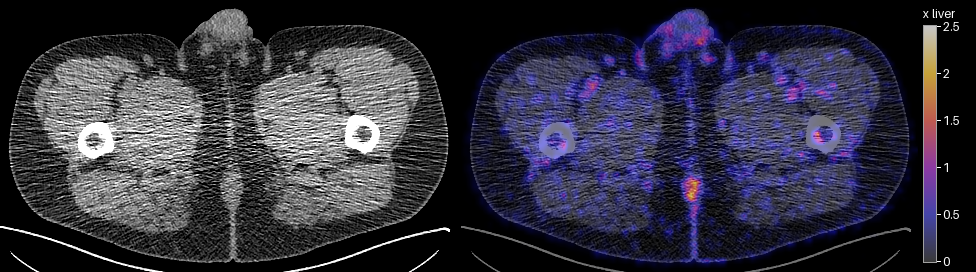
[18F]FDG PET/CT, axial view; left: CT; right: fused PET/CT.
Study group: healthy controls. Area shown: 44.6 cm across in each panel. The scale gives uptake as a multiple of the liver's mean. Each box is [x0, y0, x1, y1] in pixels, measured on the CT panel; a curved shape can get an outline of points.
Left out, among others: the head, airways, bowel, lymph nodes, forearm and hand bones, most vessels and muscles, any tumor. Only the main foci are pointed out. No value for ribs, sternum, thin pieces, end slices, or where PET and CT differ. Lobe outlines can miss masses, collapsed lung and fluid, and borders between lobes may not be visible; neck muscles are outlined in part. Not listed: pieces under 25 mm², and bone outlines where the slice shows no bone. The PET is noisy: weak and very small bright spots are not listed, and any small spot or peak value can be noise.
Level of the upper thighs, below the pelvic bones.
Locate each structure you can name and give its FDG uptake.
| Structure | Location | Uptake |
|---|---|---|
| left gluteus maximus | [277, 164, 390, 222] | mean uptake 0.2 times the liver's |
| right gluteus maximus | [71, 173, 185, 229] | mean uptake 0.2 times the liver's |
| left femur | [345, 115, 379, 153] | mean uptake 0.4 times the liver's |
| right femur | [77, 121, 114, 158] | mean uptake 0.4 times the liver's |